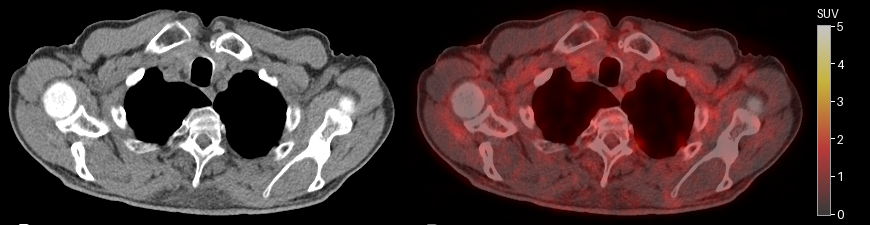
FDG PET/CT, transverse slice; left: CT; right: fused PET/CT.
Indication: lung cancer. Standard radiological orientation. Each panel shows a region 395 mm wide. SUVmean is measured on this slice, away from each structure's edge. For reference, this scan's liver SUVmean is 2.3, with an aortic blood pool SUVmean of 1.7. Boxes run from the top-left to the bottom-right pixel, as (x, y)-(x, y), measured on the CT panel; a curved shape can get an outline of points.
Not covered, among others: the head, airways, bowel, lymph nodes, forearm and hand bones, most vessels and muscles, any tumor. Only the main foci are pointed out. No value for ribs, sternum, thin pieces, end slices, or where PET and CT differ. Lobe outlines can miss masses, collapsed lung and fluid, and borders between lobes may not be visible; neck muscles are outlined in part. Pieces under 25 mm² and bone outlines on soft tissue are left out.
Lower neck and top of the chest.
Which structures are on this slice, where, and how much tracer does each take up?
[{"structure": "lower lobe of the left lung", "location": "(228, 135)-(275, 156)"}, {"structure": "upper lobe of the left lung", "location": "(214, 71)-(285, 140)", "uptake": "mean SUV 0.5, well below the liver"}, {"structure": "upper lobe of the right lung", "location": "(125, 69)-(210, 140)", "uptake": "mean SUV 0.5, well below the liver"}, {"structure": "left lobe of the thyroid", "location": "(202, 48)-(225, 72)"}, {"structure": "right lobe of the thyroid", "location": "(179, 47)-(201, 70)"}, {"structure": "left paraspinal muscles", "location": "(205, 157)-(233, 179)", "uptake": "mean SUV 0.8"}, {"structure": "right paraspinal muscles", "location": "(163, 151)-(195, 177)", "uptake": "mean SUV 1.0"}, {"structure": "left clavicle", "location": "(212, 33)-(252, 60)", "uptake": "mean SUV 0.8"}, {"structure": "right clavicle", "location": "(145, 24)-(189, 53)", "uptake": "mean SUV 0.9"}, {"structure": "left humerus", "location": "(334, 95)-(356, 119)"}, {"structure": "right humerus", "location": "(42, 81)-(79, 122)", "uptake": "mean SUV 0.5"}, {"structure": "left scapula", "location": "outline (330, 108) (349, 119) (351, 128) (331, 139) (330, 155) (321, 170) (323, 184) (309, 189) (318, 165) (313, 157) (305, 156) (291, 164) (267, 193) (267, 186) (285, 165) (308, 146) (307, 136) (321, 124)", "uptake": "mean SUV 0.7"}, {"structure": "right scapula", "location": "outline (80, 105) (90, 116) (110, 120) (112, 125) (105, 133) (82, 140) (84, 163) (91, 179) (79, 175) (74, 166) (71, 146) (79, 137) (71, 131) (61, 130) (56, 124) (69, 118)", "uptake": "mean SUV 0.9"}, {"structure": "vertebrae (parts of two levels)", "location": "(188, 106)-(219, 125) and outline (216, 125) (219, 129) (218, 145) (224, 151) (205, 161) (198, 184) (194, 185) (196, 157) (182, 147) (176, 148) (176, 145) (188, 137) (189, 129) (194, 126)", "uptake": "mean SUV 1.2"}, {"structure": "right ribs", "location": "(126, 69)-(144, 87) and (112, 108)-(125, 127) and (182, 121)-(187, 131) and (126, 140)-(156, 153)"}, {"structure": "left ribs", "location": "(259, 71)-(276, 85) and (285, 108)-(299, 130) and (274, 143)-(292, 159)"}]